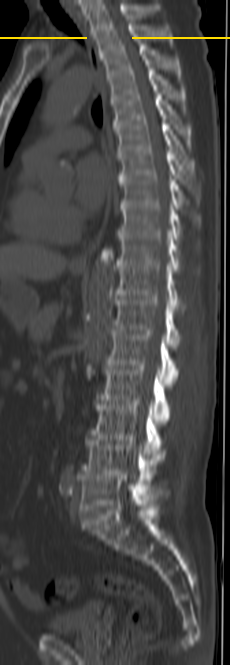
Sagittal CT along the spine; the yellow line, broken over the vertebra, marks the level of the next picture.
The line crosses the T2 vertebral body.
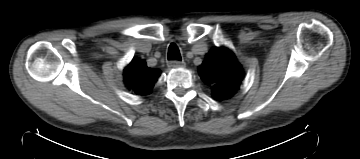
Axial CT, soft-tissue window.
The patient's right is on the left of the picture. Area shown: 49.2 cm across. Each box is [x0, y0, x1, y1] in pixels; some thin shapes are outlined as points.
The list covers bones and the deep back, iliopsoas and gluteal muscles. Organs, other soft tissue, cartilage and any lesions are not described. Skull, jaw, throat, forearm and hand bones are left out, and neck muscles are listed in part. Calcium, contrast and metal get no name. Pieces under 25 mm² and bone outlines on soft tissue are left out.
The T2 vertebra is at [165, 69, 194, 125]. Part of T3 at [198, 100, 208, 110] and [187, 91, 194, 94]. Left 1st rib: [213, 35, 233, 49]. Left 2nd rib: [243, 70, 253, 92]. The left 3rd rib is at [203, 96, 218, 109]. Right 1st rib: [118, 50, 133, 69]. The right 2nd rib is at [118, 91, 140, 104] and [159, 75, 163, 81]. Left clavicle: [187, 24, 210, 42]. Right clavicle at [127, 24, 163, 40]. The left humerus is at [295, 20, 332, 60]. Right humerus: [26, 41, 63, 81]. Left scapula: outline 292,50 307,61 306,68 298,77 287,80 256,114 239,117 240,114 263,104 278,88 284,79. The right scapula is at outline 65,39 73,43 74,52 71,60 78,70 78,80 83,91 92,99 127,118 130,124 119,114 108,112 84,96 53,83 53,79 67,59 67,51 62,43. Left deep back muscles at [186, 103, 207, 124]. Right deep back muscles: [151, 100, 176, 124].